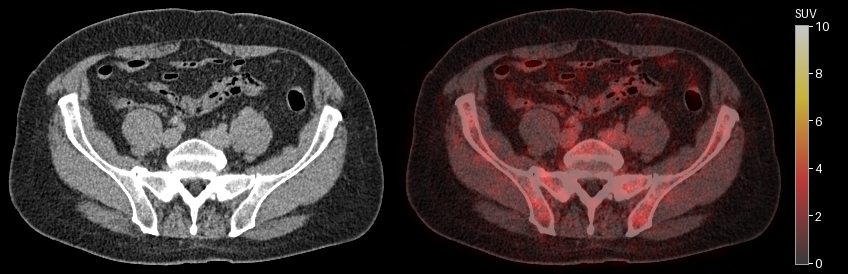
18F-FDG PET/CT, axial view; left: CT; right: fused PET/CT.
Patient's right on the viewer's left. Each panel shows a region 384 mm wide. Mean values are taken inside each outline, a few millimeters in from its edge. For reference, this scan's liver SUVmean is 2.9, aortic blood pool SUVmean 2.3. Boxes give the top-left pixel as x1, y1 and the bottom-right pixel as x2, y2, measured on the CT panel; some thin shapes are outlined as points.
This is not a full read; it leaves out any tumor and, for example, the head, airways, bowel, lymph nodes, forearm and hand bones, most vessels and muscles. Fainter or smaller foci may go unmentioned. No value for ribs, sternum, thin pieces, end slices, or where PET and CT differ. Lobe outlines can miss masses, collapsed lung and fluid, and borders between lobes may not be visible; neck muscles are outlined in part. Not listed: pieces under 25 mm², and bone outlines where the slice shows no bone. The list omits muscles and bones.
Pelvic level.
[{"structure": "left iliac artery", "location": "x1=242 y1=107 x2=252 y2=114"}, {"structure": "right iliac artery", "location": "x1=169 y1=116 x2=180 y2=124"}, {"structure": "left iliac vein", "location": "x1=202 y1=128 x2=231 y2=147", "uptake": "SUVmean 2.6, similar to the liver"}, {"structure": "right iliac vein", "location": "x1=161 y1=128 x2=180 y2=146", "uptake": "SUVmean 2.3, below the liver"}]